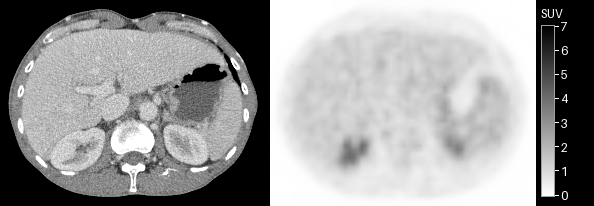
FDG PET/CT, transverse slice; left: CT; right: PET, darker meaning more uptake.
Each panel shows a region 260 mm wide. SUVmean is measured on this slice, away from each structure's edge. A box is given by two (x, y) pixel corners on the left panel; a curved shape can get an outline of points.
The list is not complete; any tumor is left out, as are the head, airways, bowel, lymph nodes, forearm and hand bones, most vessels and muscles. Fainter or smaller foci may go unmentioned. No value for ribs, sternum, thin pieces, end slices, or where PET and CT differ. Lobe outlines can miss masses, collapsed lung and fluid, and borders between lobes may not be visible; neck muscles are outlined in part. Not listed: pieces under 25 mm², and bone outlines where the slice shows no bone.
The slice passes through the abdomen.
Left adrenal at (163, 110)-(173, 119). The left kidney is at (164, 124)-(208, 164), mean SUV 2.1. The right kidney is at (50, 128)-(105, 170), mean SUV 1.8. The liver is at (23, 28)-(216, 156), mean SUV 1.3. Lower lobe of the left lung at (229, 64)-(237, 79). The spleen is at (203, 84)-(240, 156), mean SUV 1.6. The stomach with its contents is at (166, 62)-(226, 124), mean SUV 1.3. The aorta is at (140, 102)-(157, 119), mean SUV 1.3. IVC (101, 94)-(128, 119): mean SUV 1.1. Portal or splenic vein (75, 76)-(114, 99): mean SUV 1.2. Left paraspinal muscles, (138, 170)-(200, 193), mean SUV 0.6. Right paraspinal muscles, (70, 171)-(128, 193), mean SUV 0.6. Left psoas muscle at (157, 134)-(163, 155). Right psoas muscle: (103, 144)-(109, 160). Vertebra: (110, 128)-(154, 153) and (121, 164)-(143, 190). Right ribs: (44, 34)-(51, 41) and (26, 60)-(32, 72) and (18, 85)-(23, 95) and (18, 119)-(22, 132) and (37, 156)-(46, 166) and (61, 171)-(73, 174). Left ribs: (231, 59)-(239, 69) and (241, 84)-(246, 93) and (244, 108)-(248, 119) and (226, 147)-(234, 158) and (191, 167)-(206, 171).